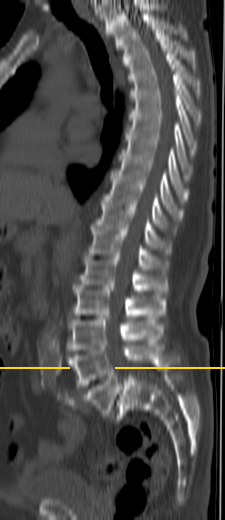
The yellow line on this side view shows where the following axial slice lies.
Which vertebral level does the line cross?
The line runs through the body of L4.
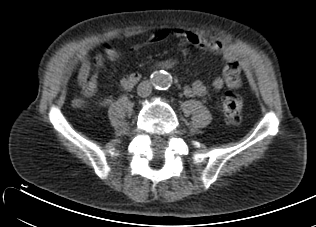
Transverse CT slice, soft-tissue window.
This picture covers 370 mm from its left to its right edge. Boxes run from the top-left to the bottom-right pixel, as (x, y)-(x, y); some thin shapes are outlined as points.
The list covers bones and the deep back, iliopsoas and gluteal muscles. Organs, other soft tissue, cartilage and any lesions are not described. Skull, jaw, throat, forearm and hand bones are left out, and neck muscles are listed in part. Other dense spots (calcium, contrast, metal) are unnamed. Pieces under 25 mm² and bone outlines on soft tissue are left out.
| Structure | Location |
|---|---|
| L4 vertebra | (137, 100)-(177, 133) and (135, 140)-(149, 156) and (170, 143)-(180, 153) |
| part of L5 | (137, 168)-(173, 184) and (171, 138)-(187, 154) and (128, 137)-(143, 151) and (166, 148)-(173, 159) and (194, 142)-(199, 146) |
| left ilium | outline (271, 112) (278, 121) (277, 131) (227, 159) (215, 179) (206, 187) (202, 175) (209, 162) (210, 153) (245, 141) |
| right ilium | outline (52, 108) (59, 110) (75, 133) (101, 151) (108, 167) (104, 177) (96, 173) (87, 155) (54, 127) (49, 117) |
| left deep back muscles | (160, 173)-(199, 199) |
| right deep back muscles | (111, 158)-(149, 199) |
| left gluteus medius | (222, 141)-(267, 174) |
| right gluteus medius | outline (58, 137) (62, 137) (80, 150) (85, 155) (87, 163) (82, 162) (62, 147) (57, 140) |
| left psoas | (181, 100)-(209, 130) |
| right psoas | (110, 97)-(132, 131) |